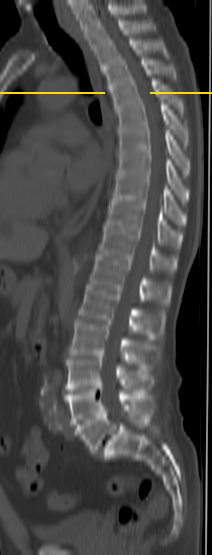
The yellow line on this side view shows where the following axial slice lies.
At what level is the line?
The slice is at T5.
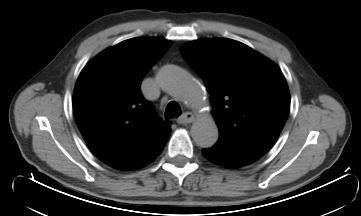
CT, axial slice, soft-tissue window.
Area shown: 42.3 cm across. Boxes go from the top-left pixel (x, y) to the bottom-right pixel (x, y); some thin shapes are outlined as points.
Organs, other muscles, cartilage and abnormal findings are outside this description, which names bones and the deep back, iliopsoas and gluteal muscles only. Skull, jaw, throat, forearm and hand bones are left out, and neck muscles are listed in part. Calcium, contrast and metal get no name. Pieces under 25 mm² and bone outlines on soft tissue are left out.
| Structure | Location |
|---|---|
| T5 vertebra | (168, 130) to (192, 157) and (162, 164) to (197, 183) |
| left 2nd rib | (224, 32) to (252, 47) |
| left 3rd rib | (280, 64) to (291, 80) |
| left 4th rib | (290, 97) to (297, 117) |
| left 5th rib | (264, 135) to (286, 163) |
| right 2nd rib | (114, 31) to (139, 44) |
| right 3rd rib | (74, 57) to (87, 76) |
| right 4th rib | (65, 94) to (71, 119) |
| right 5th rib | (76, 139) to (100, 168) |
| right 6th rib | (149, 157) to (164, 171) |
| sternum | (167, 26) to (196, 39) |
| left scapula | outline (311, 131) (318, 133) (316, 142) (307, 144) (286, 167) (270, 178) (266, 186) (259, 186) (299, 152) |
| right scapula | outline (38, 117) (47, 119) (56, 141) (86, 170) (93, 180) (86, 178) (84, 170) (63, 152) (49, 131) (40, 128) |
| left deep back muscles | (185, 170) to (217, 190) |
| right deep back muscles | (144, 172) to (176, 190) |